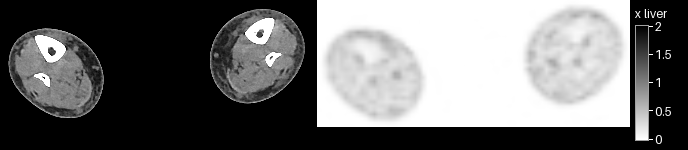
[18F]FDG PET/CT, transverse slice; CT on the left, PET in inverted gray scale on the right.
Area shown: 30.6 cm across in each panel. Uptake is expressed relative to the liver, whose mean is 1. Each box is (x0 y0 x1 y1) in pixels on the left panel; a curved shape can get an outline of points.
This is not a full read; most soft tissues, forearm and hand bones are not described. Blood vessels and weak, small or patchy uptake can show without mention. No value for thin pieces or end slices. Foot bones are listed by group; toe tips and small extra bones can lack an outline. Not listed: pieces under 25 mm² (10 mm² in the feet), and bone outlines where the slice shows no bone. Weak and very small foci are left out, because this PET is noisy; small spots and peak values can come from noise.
Lower legs.
Outlined structures:
Left fibula: (266 52 280 66)
Right fibula: (35 73 50 86)
Left tibia: (246 18 274 44); mean uptake 0.1 times the liver's
Right tibia: (35 35 65 63); mean uptake 0.1 times the liver's